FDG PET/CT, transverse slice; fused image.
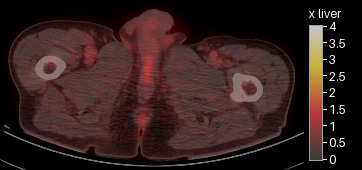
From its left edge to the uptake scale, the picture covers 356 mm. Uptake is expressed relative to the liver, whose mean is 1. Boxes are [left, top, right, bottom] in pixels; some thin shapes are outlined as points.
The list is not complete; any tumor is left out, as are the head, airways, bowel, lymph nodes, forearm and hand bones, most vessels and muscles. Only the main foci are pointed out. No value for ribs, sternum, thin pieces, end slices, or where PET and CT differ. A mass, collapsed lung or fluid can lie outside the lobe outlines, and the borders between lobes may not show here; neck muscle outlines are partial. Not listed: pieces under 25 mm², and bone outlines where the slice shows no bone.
Upper thighs.
| Structure | Location | Uptake |
|---|---|---|
| left gluteus maximus | [171, 111, 255, 148] | mean uptake 0.3 times the liver's |
| right gluteus maximus | [39, 92, 102, 136] | mean uptake 0.3 times the liver's |
| left femur | [231, 73, 262, 101] | mean uptake 0.4 times the liver's |
| right femur | [35, 55, 65, 79] | mean uptake 0.4 times the liver's |